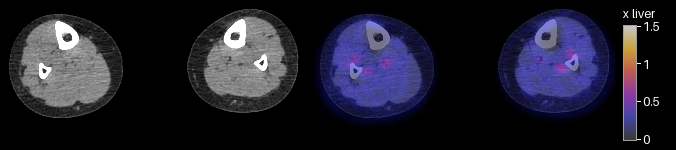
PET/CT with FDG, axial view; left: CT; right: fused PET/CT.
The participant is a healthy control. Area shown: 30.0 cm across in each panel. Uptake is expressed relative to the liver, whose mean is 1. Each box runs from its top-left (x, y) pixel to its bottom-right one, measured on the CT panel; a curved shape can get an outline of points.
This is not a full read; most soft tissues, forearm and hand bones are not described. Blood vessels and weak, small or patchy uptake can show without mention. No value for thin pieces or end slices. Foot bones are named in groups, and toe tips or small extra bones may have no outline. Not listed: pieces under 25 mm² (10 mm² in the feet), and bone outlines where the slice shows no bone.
The slice passes through the lower legs.
| Structure | Location | Uptake |
|---|---|---|
| left fibula | (254, 55) to (267, 70) | - |
| right fibula | (39, 63) to (50, 78) | - |
| left tibia | (224, 19) to (246, 48) | mean uptake 0.1 times the liver's |
| right tibia | (55, 21) to (78, 50) | mean uptake 0.1 times the liver's |